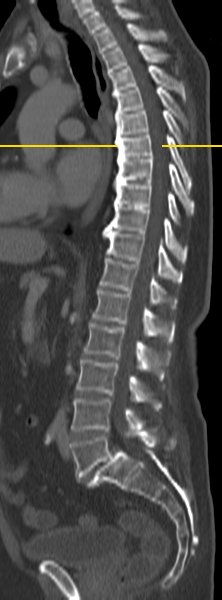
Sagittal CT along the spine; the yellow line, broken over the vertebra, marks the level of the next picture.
The line crosses the T7 vertebral body.
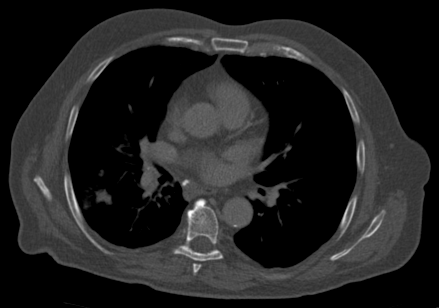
CT, axial slice, bone window.
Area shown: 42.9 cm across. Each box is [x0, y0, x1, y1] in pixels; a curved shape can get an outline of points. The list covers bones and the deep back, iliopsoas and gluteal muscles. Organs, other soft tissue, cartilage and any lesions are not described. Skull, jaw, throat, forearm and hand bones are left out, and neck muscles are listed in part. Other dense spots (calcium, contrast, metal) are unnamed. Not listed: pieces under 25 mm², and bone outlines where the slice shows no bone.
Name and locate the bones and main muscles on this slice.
[{"structure": "part of T6", "location": "[193, 263, 200, 272]"}, {"structure": "T7", "location": "[172, 204, 222, 260]"}, {"structure": "left rib 4", "location": "[303, 57, 311, 62]"}, {"structure": "left rib 5", "location": "[343, 89, 359, 123]"}, {"structure": "left rib 6", "location": "[357, 141, 363, 174]"}, {"structure": "left rib 7", "location": "[337, 197, 356, 240]"}, {"structure": "right rib 5", "location": "[87, 58, 111, 80]"}, {"structure": "right rib 6", "location": "[66, 106, 77, 140]"}, {"structure": "right rib 7", "location": "outline 66,175 71,181 72,193 82,218 83,228 96,243 111,254 104,253 98,248 76,222 64,186"}, {"structure": "sternum", "location": "[211, 37, 248, 52]"}, {"structure": "left scapula", "location": "outline 381,212 383,212 381,223 371,235 359,241 346,254 335,259 330,258 355,243 372,220"}, {"structure": "right scapula", "location": "[34, 177, 51, 199]"}, {"structure": "left paraspinal muscles", "location": "[203, 263, 245, 283]"}, {"structure": "right paraspinal muscles", "location": "[149, 257, 191, 276]"}]